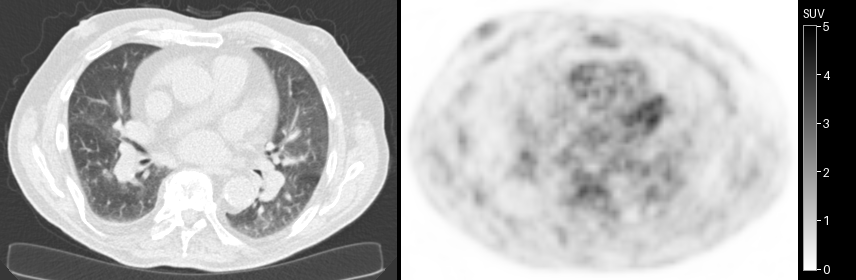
FDG PET/CT, axial slice (lung window); left: CT; right: PET, darker meaning more uptake.
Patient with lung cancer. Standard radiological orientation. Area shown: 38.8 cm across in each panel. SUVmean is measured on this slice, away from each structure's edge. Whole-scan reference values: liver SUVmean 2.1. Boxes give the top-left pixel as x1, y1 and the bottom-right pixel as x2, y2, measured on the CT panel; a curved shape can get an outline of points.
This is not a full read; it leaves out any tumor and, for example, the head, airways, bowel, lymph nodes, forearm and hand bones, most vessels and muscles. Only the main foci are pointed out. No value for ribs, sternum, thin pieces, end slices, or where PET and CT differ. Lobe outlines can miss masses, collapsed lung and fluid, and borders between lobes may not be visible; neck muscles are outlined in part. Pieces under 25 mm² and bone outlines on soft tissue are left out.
The slice passes through the chest.
Left lower lobe, x1=225 y1=175 x2=320 y2=238, SUVmean 0.9, below the liver. Right lower lobe, x1=68 y1=125 x2=169 y2=220, SUVmean 0.6, well below the liver. Right middle lobe x1=68 y1=81 x2=131 y2=149: SUVmean 0.7, well below the liver. Left upper lobe, x1=253 y1=47 x2=328 y2=175, SUVmean 0.7, well below the liver. The right upper lobe is at x1=78 y1=42 x2=160 y2=89, SUVmean 0.5, well below the liver. Left atrium x1=182 y1=132 x2=218 y2=157: SUVmean 1.8, similar to the liver. Aorta x1=172 y1=65 x2=211 y2=103 and x1=224 y1=176 x2=255 y2=208: SUVmean 1.7, below the liver. Pulmonary artery, x1=190 y1=59 x2=244 y2=120, SUVmean 1.8, similar to the liver. The left deep back muscles are at x1=192 y1=235 x2=231 y2=257, SUVmean 0.7. Right deep back muscles, x1=141 y1=233 x2=180 y2=254, SUVmean 0.8. The left scapula is at outline 357,162 362,164 361,170 344,183 334,205 320,214 319,210 332,203 336,198 348,169. Right scapula at outline 35,147 43,156 46,167 53,177 55,185 63,194 62,196 51,187 36,161 33,154. Sternum at x1=181 y1=32 x2=222 y2=47. The vertebrae (parts of two levels) are at x1=169 y1=173 x2=214 y2=213 and outline 178,211 187,228 176,224 171,231 161,237 153,238 153,230 167,219 174,218 and x1=193 y1=216 x2=206 y2=229 and x1=181 y1=231 x2=192 y2=250. Right ribs: x1=85 y1=41 x2=109 y2=58 and x1=61 y1=81 x2=72 y2=100 and x1=56 y1=125 x2=66 y2=151 and x1=68 y1=178 x2=101 y2=234 and x1=152 y1=207 x2=169 y2=230. Left ribs: x1=275 y1=41 x2=308 y2=66 and x1=322 y1=89 x2=334 y2=118 and x1=327 y1=152 x2=335 y2=181 and x1=287 y1=207 x2=317 y2=237 and outline 212,212 214,212 220,226 230,236 237,239 240,244 226,242 220,237 207,218 207,215.
Focal uptake in the chest, left of the midline, at x1=227 y1=99 x2=260 y2=127: peak SUV 3.9 in this picture.